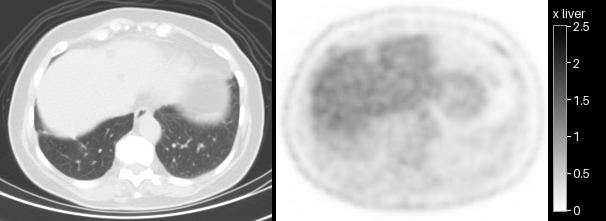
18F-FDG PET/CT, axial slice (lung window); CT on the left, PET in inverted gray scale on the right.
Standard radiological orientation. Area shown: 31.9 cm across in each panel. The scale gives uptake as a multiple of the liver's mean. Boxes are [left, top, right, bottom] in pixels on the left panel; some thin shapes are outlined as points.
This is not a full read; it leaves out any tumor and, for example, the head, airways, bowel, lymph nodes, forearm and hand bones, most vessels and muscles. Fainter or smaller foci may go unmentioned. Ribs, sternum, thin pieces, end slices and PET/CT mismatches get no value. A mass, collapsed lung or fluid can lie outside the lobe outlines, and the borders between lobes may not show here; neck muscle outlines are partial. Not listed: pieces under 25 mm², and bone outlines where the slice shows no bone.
Level of the lung bases and upper abdomen.
[{"structure": "liver", "location": "[37, 42, 162, 135]", "uptake": "here 0.9 times the whole liver's mean"}, {"structure": "lower lobe of the left lung", "location": "[154, 77, 239, 178]", "uptake": "about 0.3 x liver"}, {"structure": "lower lobe of the right lung", "location": "[33, 106, 134, 180]", "uptake": "about 0.5 x liver"}, {"structure": "spleen", "location": "[201, 112, 218, 117]"}, {"structure": "heart muscle", "location": "[169, 60, 188, 85]"}, {"structure": "aorta", "location": "[138, 116, 159, 139]", "uptake": "about 0.6 x liver"}, {"structure": "IVC", "location": "[108, 99, 134, 115]", "uptake": "about 0.9 x liver"}, {"structure": "left paraspinal muscles", "location": "[141, 182, 185, 196]", "uptake": "about 0.3 x liver"}, {"structure": "right paraspinal muscles", "location": "[90, 182, 132, 198]", "uptake": "about 0.3 x liver"}, {"structure": "vertebrae (parts of three levels)", "location": "[118, 137, 146, 150] and [119, 144, 152, 163] and [119, 171, 160, 185] and [135, 193, 139, 197]"}, {"structure": "right ribs", "location": "[51, 44, 64, 55] and [35, 69, 41, 86] and [30, 108, 32, 126] and [36, 148, 50, 169] and [74, 181, 96, 186]"}, {"structure": "left ribs", "location": "[215, 47, 229, 59] and [236, 71, 242, 86] and [239, 107, 243, 124] and [214, 152, 233, 175] and [169, 177, 190, 184]"}]